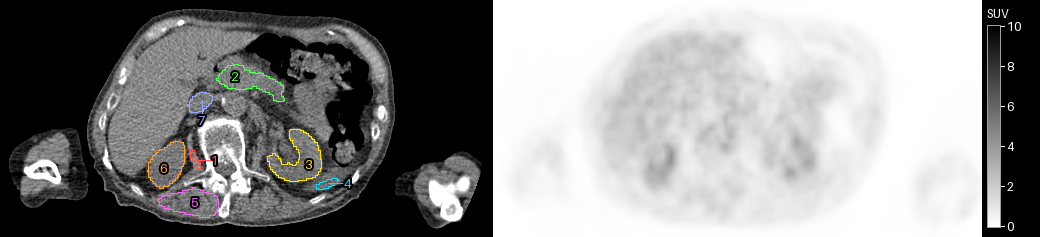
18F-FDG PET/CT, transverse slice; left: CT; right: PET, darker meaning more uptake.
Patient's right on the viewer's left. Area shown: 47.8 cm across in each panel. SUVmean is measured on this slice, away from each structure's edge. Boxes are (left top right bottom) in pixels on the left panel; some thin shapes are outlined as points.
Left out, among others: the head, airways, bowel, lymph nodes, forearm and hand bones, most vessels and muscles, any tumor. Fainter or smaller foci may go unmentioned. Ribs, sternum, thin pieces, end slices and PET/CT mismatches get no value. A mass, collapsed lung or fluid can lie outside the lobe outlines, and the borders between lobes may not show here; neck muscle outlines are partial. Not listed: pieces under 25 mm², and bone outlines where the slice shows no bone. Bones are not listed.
Abdomen.
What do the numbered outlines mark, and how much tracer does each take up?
1: right psoas
2: pancreas, SUVmean 1.8, similar to the liver
3: left kidney, SUVmean 2.5, above the liver
4: spleen
5: right deep back muscles, SUVmean 1.1
6: right kidney, SUVmean 3.0, above the liver
7: inferior vena cava, SUVmean 1.9, similar to the liver
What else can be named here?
Liver: (108 29 257 175); SUVmean 2.0
Stomach: (236 58 260 72)
Aorta: (219 92 246 115); SUVmean 2.1, similar to the liver
Left deep back muscles: (233 186 297 218); SUVmean 0.9
Left psoas: (252 142 260 164)